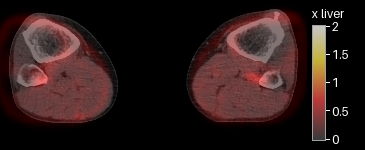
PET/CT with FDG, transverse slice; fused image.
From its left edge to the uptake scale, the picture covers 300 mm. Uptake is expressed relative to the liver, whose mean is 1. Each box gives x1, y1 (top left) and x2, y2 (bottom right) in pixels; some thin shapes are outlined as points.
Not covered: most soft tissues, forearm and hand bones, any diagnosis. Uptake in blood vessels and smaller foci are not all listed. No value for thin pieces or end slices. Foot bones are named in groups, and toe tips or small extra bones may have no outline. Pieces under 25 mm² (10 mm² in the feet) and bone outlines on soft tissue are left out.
The slice passes through the lower legs.
Structures:
- Left fibula: x1=259 y1=71 x2=281 y2=88; mean uptake 0.3 times the liver's
- Right fibula: x1=17 y1=64 x2=46 y2=86; mean uptake 0.3 times the liver's
- Left tibia: x1=226 y1=14 x2=284 y2=62; mean uptake 0.1 times the liver's
- Right tibia: x1=22 y1=19 x2=79 y2=62; mean uptake 0.2 times the liver's